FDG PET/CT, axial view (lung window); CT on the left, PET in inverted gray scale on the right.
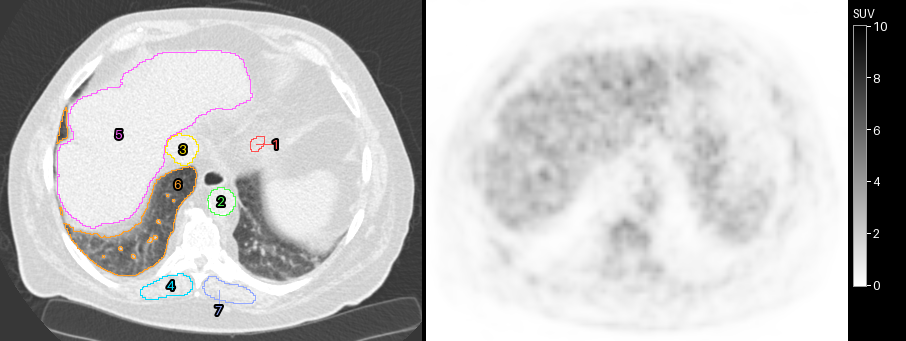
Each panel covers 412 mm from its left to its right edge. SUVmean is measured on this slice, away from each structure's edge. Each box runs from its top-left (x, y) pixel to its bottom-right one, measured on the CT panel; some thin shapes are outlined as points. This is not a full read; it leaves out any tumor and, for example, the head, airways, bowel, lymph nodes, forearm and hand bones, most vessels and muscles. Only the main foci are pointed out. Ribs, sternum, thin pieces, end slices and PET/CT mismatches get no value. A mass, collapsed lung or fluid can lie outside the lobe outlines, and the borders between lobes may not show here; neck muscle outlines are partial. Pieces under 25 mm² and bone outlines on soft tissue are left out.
Level of the lung bases and upper abdomen.
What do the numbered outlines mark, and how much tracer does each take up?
1: heart muscle
2: aorta, mean SUV 2.0
3: IVC, mean SUV 2.0
4: right paraspinal muscles, mean SUV 0.8
5: liver, mean SUV 2.3
6: lower lobe of the right lung, mean SUV 0.4
7: left paraspinal muscles, mean SUV 0.9
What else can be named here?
Lower lobe of the left lung: (233, 172) to (343, 280); mean SUV 0.4
Middle lobe of the right lung: (71, 75) to (92, 98)
Spleen: (268, 170) to (335, 234); mean SUV 1.8
Vertebrae (parts of two levels): (173, 219) to (230, 280) and (192, 273) to (205, 286); mean SUV 2.5
Right ribs: outline (91, 62) (95, 64) (92, 71) (70, 93) (69, 97) (65, 98) (65, 93) (77, 73) (81, 72) and (45, 149) to (52, 191) and outline (63, 235) (67, 236) (67, 239) (103, 278) (118, 285) (108, 286) (83, 268) (74, 259) and (157, 248) to (182, 275)
Left ribs: (339, 86) to (360, 117) and (362, 149) to (370, 182) and (345, 212) to (363, 243) and outline (221, 251) (260, 283) (287, 286) (299, 281) (306, 282) (283, 294) (264, 291) (234, 278) (220, 259)